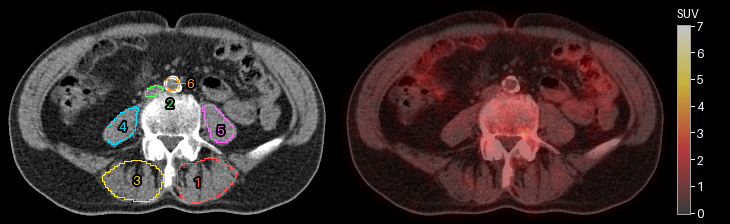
[18F]FDG PET/CT, transverse slice; CT on the left, PET fused with CT on the right.
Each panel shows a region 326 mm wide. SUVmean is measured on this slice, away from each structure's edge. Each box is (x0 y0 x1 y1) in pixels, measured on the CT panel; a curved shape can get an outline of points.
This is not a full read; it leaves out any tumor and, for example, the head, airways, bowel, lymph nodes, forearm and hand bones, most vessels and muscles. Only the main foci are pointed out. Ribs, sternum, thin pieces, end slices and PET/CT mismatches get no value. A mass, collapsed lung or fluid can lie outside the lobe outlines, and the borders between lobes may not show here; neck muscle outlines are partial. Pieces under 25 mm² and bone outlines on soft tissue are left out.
Level of the iliac crests.
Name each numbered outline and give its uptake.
1: left deep back muscles, SUVmean 0.8
2: inferior vena cava
3: right deep back muscles, SUVmean 0.8
4: right psoas, SUVmean 0.9
5: left psoas, SUVmean 1.0
6: aorta
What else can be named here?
Left ilium: (247 137 283 157)
Vertebrae (parts of two levels): (142 95 219 187) and (153 145 163 159) and (182 148 189 157); SUVmean 2.0